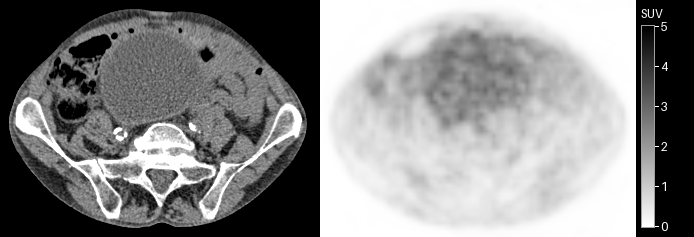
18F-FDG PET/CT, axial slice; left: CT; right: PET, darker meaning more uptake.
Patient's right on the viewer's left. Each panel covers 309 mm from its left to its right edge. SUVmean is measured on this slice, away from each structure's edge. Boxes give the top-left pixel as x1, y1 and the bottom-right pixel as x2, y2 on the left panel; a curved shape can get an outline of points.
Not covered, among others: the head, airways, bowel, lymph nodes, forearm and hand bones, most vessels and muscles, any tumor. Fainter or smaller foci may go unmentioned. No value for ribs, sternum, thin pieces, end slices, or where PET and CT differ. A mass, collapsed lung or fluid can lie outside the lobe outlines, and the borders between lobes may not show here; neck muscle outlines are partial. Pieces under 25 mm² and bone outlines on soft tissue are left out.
The slice passes through the pelvis.
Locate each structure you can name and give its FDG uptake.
The left iliac artery is at x1=190 y1=120 x2=201 y2=133. Right iliac artery: x1=113 y1=128 x2=125 y2=139. The left iliac vein is at x1=183 y1=128 x2=193 y2=136. Right iliac vein at x1=113 y1=140 x2=119 y2=145. Left deep back muscles, x1=168 y1=194 x2=196 y2=221, SUVmean about 0.6. Right deep back muscles x1=123 y1=192 x2=155 y2=221: SUVmean about 0.5. Left gluteus maximus: x1=223 y1=194 x2=241 y2=208. Right gluteus maximus, x1=68 y1=185 x2=95 y2=210, SUVmean about 0.6. Left gluteus medius outline 288,139 287,150 249,187 228,193 240,172: SUVmean about 0.7. The right gluteus medius is at outline 22,134 35,137 63,165 84,177 92,186 92,193 86,193 56,168 37,158 22,141, SUVmean about 0.6. Left psoas, x1=200 y1=108 x2=232 y2=147, SUVmean about 0.9. The left iliacus is at outline 270,117 272,124 262,144 236,161 226,161 226,154 239,139 245,137 255,140, SUVmean about 0.7. Right iliopsoas x1=48 y1=112 x2=112 y2=154: SUVmean about 0.8. Left ilium outline 287,102 292,103 301,115 298,134 277,142 234,173 222,191 215,216 203,218 199,202 213,185 220,163 241,163 255,154 270,134 280,106: SUVmean about 0.7. The right ilium is at outline 26,97 39,103 53,138 71,159 76,162 96,160 105,181 121,199 118,218 106,218 93,185 81,170 69,164 39,136 17,127 17,106, SUVmean about 0.8. The sacrum is at x1=99 y1=149 x2=215 y2=205, SUVmean about 0.7. Vertebra x1=134 y1=123 x2=193 y2=148: SUVmean about 1.2.